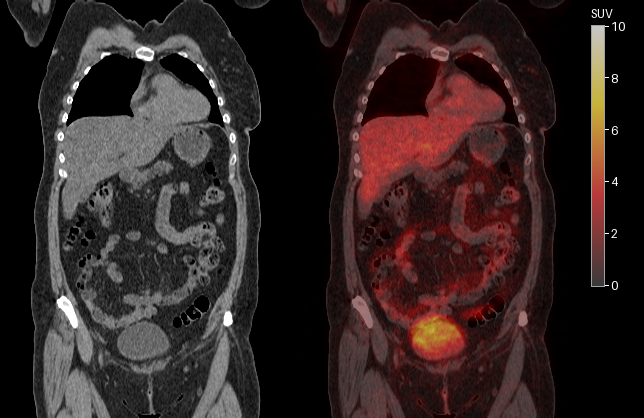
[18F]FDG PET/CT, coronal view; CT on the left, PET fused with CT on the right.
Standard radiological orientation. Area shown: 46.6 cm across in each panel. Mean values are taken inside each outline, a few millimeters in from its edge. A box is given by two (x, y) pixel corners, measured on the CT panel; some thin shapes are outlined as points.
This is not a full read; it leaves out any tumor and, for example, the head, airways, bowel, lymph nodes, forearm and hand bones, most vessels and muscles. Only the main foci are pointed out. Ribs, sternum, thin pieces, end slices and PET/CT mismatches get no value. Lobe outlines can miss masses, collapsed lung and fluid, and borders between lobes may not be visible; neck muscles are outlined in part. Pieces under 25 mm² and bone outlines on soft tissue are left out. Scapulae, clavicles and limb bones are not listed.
The plane lies in the front part of the trunk.
Structures:
- Gallbladder: (79, 191)-(89, 201)
- Liver: (62, 114)-(180, 218); SUVmean 2.9
- Right middle lobe: (67, 90)-(133, 123); SUVmean 0.5
- Left upper lobe: outline (173, 54) (188, 60) (206, 79) (211, 88) (211, 93) (216, 99) (222, 123) (208, 119) (212, 105) (204, 93) (192, 83) (180, 80) (172, 70) (161, 65) (163, 58); SUVmean 0.5
- Right upper lobe: (78, 56)-(141, 93); SUVmean 0.6
- Pancreas: (130, 161)-(172, 188); SUVmean 1.1
- Stomach: (174, 126)-(209, 164) and (127, 171)-(135, 177); SUVmean 0.9
- Myocardium: (173, 88)-(209, 121); SUVmean 2.1
- Right atrium: (130, 86)-(141, 113)
- Left ventricle: (182, 94)-(205, 117); SUVmean 1.9
- Right ventricle: (142, 75)-(183, 123); SUVmean 2.4
- Right iliac or femoral artery: (98, 352)-(101, 365)
- Right gluteus minimus: (63, 317)-(67, 327)
- Right iliopsoas: (77, 322)-(92, 361); SUVmean 0.7
- Left hip bone: (224, 311)-(231, 325)
- Right hip bone: (56, 296)-(76, 327); SUVmean 1.2
- Sternum: (136, 47)-(152, 61)
- Right ribs: (100, 52)-(109, 59) and (84, 67)-(89, 74) and (73, 82)-(78, 89) and (67, 97)-(71, 102) and (63, 112)-(66, 121) and (58, 131)-(63, 140) and (59, 154)-(63, 160) and (59, 169)-(66, 175)
- Left ribs: (179, 52)-(186, 57) and (197, 64)-(202, 70) and (210, 81)-(213, 87) and (217, 97)-(222, 104) and (223, 114)-(228, 121) and (230, 133)-(234, 141) and (230, 154)-(235, 162)
There is also increased uptake at (117, 317)-(164, 350) (peak SUV 7.2 in this picture).